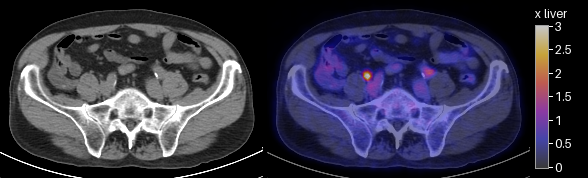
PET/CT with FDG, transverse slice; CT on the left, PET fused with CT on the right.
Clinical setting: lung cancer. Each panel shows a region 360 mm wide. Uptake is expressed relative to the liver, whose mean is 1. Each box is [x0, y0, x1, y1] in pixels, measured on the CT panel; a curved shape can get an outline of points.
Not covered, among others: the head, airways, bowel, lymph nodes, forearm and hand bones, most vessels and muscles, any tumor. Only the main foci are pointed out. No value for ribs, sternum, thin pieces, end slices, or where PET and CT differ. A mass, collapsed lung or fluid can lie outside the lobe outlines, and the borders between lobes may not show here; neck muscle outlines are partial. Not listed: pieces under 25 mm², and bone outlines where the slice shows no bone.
Pelvis.
The left iliac artery is at [153, 66, 164, 78]. Right iliac artery at [106, 73, 115, 83]. The left iliac vein is at [146, 79, 162, 98], about 0.8 x liver. Right iliac vein at [100, 81, 111, 94]. Left paraspinal muscles [135, 138, 158, 159]: about 0.4 x liver. Right paraspinal muscles, [104, 135, 125, 158], about 0.4 x liver. Left gluteus maximus [179, 137, 212, 153]: about 0.2 x liver. The right gluteus maximus is at [50, 138, 84, 156], about 0.3 x liver. Left gluteus medius, outline 239,85 243,91 243,104 239,114 233,120 194,138 183,138 185,128 193,119 223,103, about 0.2 x liver. Right gluteus medius, [20, 96, 79, 137], about 0.3 x liver. The left psoas muscle is at [161, 72, 186, 98], about 0.3 x liver. The left iliacus muscle is at outline 218,80 217,88 210,96 189,104 179,102 195,89 207,89, about 0.3 x liver. Right psoas muscle, [77, 74, 98, 99], about 0.4 x liver. Right iliacus muscle at [51, 96, 82, 105]. Left iliac bone, outline 228,60 234,61 239,66 239,69 233,73 230,91 190,117 178,135 173,152 164,156 159,141 159,132 163,124 174,115 177,106 191,106 210,97 221,83 224,63, about 0.5 x liver. Right iliac bone outline 32,64 37,66 39,85 51,101 69,107 84,105 87,116 97,123 104,137 98,157 89,152 81,130 70,117 35,99 25,91 25,82 21,73 26,66: about 0.6 x liver. The sacrum is at [86, 90, 175, 147], about 0.6 x liver.
There is also increased uptake at [97, 72, 103, 79] (peak above the display maximum of 3 x liver), outside the named organs.